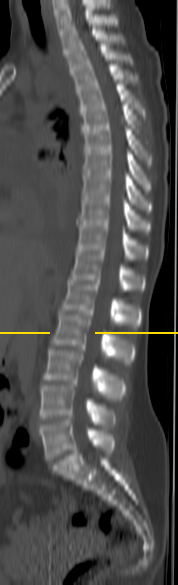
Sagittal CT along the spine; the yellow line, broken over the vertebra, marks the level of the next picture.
The slice is at L2.
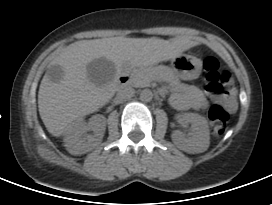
Transverse CT slice, soft-tissue window.
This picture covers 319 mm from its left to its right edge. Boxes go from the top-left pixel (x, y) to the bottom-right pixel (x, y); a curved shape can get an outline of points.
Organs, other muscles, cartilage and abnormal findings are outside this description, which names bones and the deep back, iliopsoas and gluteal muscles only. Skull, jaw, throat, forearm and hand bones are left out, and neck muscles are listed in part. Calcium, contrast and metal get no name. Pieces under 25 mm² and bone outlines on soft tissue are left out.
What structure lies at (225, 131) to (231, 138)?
Left 11th rib.
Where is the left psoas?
At (154, 110) to (165, 138).
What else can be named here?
L2 vertebra: outline (134, 102) (147, 108) (151, 118) (149, 134) (165, 149) (154, 146) (150, 151) (144, 145) (135, 149) (131, 144) (127, 144) (122, 152) (116, 145) (105, 149) (122, 137) (123, 110)
Right psoas: (108, 113) to (118, 138)
Left deep back muscles: (141, 150) to (187, 178)
Right deep back muscles: (86, 152) to (133, 178)